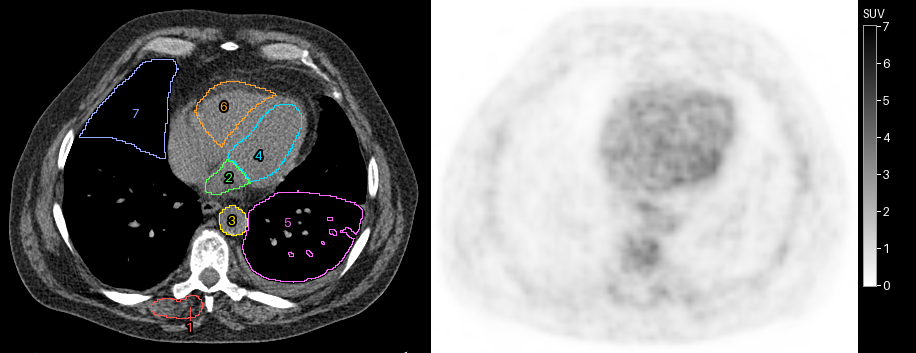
[18F]FDG PET/CT, axial slice; left: CT; right: PET, darker meaning more uptake.
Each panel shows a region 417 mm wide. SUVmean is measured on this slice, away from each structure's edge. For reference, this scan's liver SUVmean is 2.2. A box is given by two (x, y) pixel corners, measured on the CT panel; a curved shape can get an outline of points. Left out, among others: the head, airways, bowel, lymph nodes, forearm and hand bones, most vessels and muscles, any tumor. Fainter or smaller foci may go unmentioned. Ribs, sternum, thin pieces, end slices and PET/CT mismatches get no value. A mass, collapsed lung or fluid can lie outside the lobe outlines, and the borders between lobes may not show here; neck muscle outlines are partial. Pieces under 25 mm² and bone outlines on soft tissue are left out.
Thoracic level.
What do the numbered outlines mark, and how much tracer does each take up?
1: right deep back muscles, SUVmean 0.9
2: left atrium, SUVmean 2.2, similar to the liver
3: aorta, SUVmean 1.9, similar to the liver
4: left ventricle, SUVmean 2.5, similar to the liver
5: left lower lobe, SUVmean 0.7, well below the liver
6: right ventricle, SUVmean 2.1, similar to the liver
7: right middle lobe, SUVmean 0.3, well below the liver
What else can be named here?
Right lower lobe: (63, 138)-(201, 289); SUVmean 0.5, well below the liver
Left upper lobe: (279, 96)-(365, 203); SUVmean 0.5, well below the liver
Myocardium: outline (277, 95) (293, 96) (304, 102) (310, 116) (309, 134) (298, 163) (288, 177) (275, 188) (257, 189) (251, 182) (275, 173) (293, 148) (302, 128) (302, 113) (296, 105) (274, 104) (250, 132) (228, 150) (227, 157) (223, 155) (222, 147) (251, 110); SUVmean 2.1, similar to the liver
Right atrium: (165, 109)-(221, 183); SUVmean 2.0, similar to the liver
Left deep back muscles: (214, 295)-(267, 321); SUVmean 0.9
Sternum: (223, 42)-(236, 49)
Vertebrae (parts of two levels): (174, 232)-(242, 300) and (206, 296)-(212, 309); SUVmean 2.5
Right ribs: (59, 132)-(71, 168) and (54, 205)-(71, 251) and (105, 292)-(150, 303)
Left ribs: (370, 159)-(376, 195) and (340, 230)-(367, 275) and (246, 292)-(290, 306)